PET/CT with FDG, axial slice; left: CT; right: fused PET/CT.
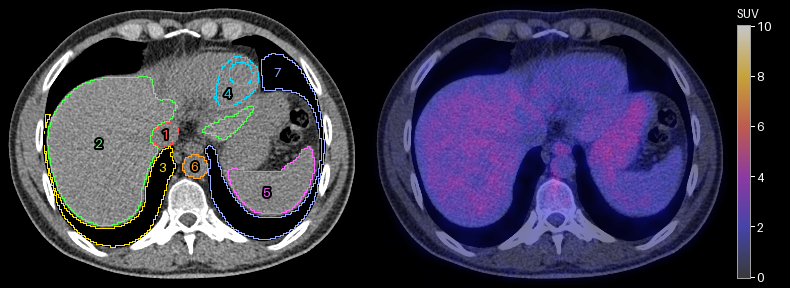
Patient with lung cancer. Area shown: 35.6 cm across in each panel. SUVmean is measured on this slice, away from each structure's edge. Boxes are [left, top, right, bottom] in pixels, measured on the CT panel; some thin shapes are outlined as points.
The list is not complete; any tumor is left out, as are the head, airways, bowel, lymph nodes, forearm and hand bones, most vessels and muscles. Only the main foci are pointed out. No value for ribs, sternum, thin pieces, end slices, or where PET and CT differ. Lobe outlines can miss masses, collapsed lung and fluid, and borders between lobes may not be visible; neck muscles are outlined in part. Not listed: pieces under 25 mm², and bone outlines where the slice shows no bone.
Lower chest and upper abdomen.
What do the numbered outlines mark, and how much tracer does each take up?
1: IVC, mean SUV 1.8, below the liver
2: liver, mean SUV 2.9
3: lower lobe of the right lung, mean SUV 0.8, well below the liver
4: heart muscle
5: spleen, mean SUV 2.3, below the liver
6: aorta, mean SUV 2.2, below the liver
7: lower lobe of the left lung, mean SUV 0.6, well below the liver
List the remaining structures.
Middle lobe of the right lung: outline 107,39 143,45 137,70 84,79 58,100 52,112 45,113 48,94 59,74 88,48; mean SUV 0.4, well below the liver
Upper lobe of the left lung: outline 253,36 263,37 268,42 274,43 290,59 283,53 275,52 259,59 255,47 236,41
Stomach with its contents: [222, 96, 287, 170]; mean SUV 3.6, above the liver
Left ventricle: [230, 63, 252, 84]
Right ventricle: [165, 53, 232, 102]; mean SUV 2.1, below the liver
Left paraspinal muscles: [194, 236, 250, 262]; mean SUV 0.7
Right paraspinal muscles: [136, 237, 186, 264]; mean SUV 0.7
Vertebrae (parts of two levels): [159, 180, 221, 244] and [184, 234, 193, 252]; mean SUV 2.5
Right ribs: [42, 54, 67, 90] and [36, 122, 43, 152] and [44, 174, 55, 209] and outline 165,211 169,219 156,240 142,247 133,247 134,243 158,223 and [70, 233, 106, 256]
Left ribs: [302, 60, 321, 95] and [324, 116, 330, 145] and [319, 166, 329, 196] and outline 209,209 223,224 240,234 244,240 236,241 225,237 207,218 and [268, 222, 306, 249]